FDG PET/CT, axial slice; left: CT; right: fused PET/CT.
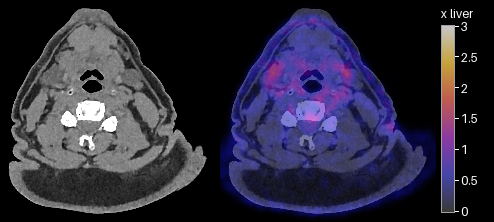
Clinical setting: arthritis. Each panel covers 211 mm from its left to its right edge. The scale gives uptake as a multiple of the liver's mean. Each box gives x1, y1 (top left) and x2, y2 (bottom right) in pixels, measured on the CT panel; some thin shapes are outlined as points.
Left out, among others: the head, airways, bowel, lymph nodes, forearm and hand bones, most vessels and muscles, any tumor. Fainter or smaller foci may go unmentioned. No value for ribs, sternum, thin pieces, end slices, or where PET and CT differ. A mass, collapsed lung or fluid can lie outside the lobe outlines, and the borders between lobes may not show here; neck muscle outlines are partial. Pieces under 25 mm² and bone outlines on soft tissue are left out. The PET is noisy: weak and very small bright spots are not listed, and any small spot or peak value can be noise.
Level of the middle cervical spine.
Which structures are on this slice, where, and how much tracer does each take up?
Cervical vertebrae (parts of two levels): x1=81 y1=100 x2=99 y2=107 and x1=61 y1=103 x2=86 y2=125 and x1=91 y1=103 x2=105 y2=121 and x1=97 y1=116 x2=116 y2=130